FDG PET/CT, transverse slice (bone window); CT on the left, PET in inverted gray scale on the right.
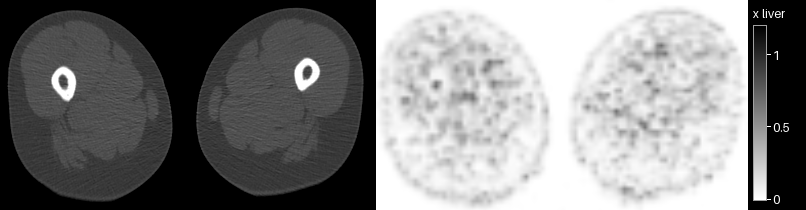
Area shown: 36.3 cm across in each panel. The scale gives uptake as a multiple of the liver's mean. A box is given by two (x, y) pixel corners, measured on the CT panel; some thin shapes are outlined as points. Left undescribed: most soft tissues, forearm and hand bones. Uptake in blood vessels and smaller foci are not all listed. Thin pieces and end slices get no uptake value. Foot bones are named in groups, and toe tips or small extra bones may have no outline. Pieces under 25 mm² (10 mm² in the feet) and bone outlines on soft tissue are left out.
The slice passes through the thighs.
Left femur (293, 56)-(320, 91): mean uptake 0.1 times the liver's. The right femur is at (51, 64)-(76, 102), mean uptake 0.2 times the liver's.